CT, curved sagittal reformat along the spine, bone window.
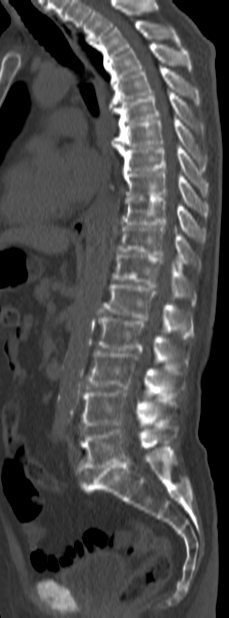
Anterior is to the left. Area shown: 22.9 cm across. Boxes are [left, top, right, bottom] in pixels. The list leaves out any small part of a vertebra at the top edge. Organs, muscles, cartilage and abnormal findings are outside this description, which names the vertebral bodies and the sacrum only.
The vertebral bodies shown are:
- C7: [48, 0, 63, 12] (only partly shown)
- T1: [65, 1, 88, 24] (cut by the top edge)
- T2: [84, 14, 111, 42]
- T3: [96, 32, 126, 59]
- T4: [107, 53, 139, 77]
- T5: [113, 75, 149, 100]
- T6: [120, 99, 156, 122]
- T7: [120, 120, 161, 146]
- T8: [124, 149, 163, 170]
- T9: [126, 174, 164, 197]
- T10: [126, 198, 164, 224]
- T11: [122, 228, 161, 254]
- T12: [115, 255, 159, 284]
- L1: [109, 285, 152, 317]
- L2: [101, 318, 142, 347]
- L3: [91, 354, 133, 386]
- L4: [83, 391, 123, 425]
- L5: [81, 430, 124, 467]
- Sacrum and coccyx: [87, 456, 198, 608]